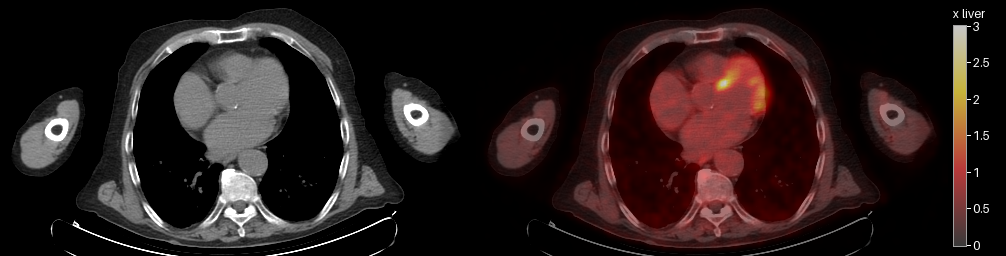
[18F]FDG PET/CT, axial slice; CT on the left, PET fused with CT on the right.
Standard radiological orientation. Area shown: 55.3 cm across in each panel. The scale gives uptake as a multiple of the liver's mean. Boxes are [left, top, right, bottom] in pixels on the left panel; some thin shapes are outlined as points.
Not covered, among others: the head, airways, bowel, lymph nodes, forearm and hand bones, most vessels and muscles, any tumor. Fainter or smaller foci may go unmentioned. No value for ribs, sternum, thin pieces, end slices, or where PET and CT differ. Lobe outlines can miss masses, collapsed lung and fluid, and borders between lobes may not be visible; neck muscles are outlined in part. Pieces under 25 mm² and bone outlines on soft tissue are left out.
Chest.
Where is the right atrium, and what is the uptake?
At [173, 72, 213, 128]; about 0.7 x liver.
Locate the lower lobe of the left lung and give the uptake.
At [259, 119, 341, 220]; about 0.3 x liver.
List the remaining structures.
Aorta: [239, 149, 267, 175] and [217, 86, 230, 103]; about 0.7 x liver
Left ribs: [329, 83, 338, 103] and [341, 123, 348, 142] and [339, 156, 347, 177] and [317, 193, 337, 220] and [256, 198, 279, 222]
Left paraspinal muscles: [246, 219, 276, 234]; about 0.4 x liver
Right humerus: [45, 118, 68, 141]; about 0.2 x liver
Upper lobe of the left lung: [265, 39, 337, 132]; about 0.2 x liver
Right ribs: [132, 91, 139, 117] and [126, 134, 132, 152] and [129, 165, 139, 185] and [204, 199, 223, 224] and [144, 204, 163, 227]
Lower lobe of the right lung: [135, 137, 221, 227]; about 0.3 x liver
Right paraspinal muscles: [205, 220, 235, 236]; about 0.5 x liver
Middle lobe of the right lung: [134, 44, 206, 154]; about 0.2 x liver
Left ventricle: [237, 67, 281, 114]; about 0.7 x liver
Right ventricle: [209, 52, 254, 83]; about 0.6 x liver
Left atrium: [206, 104, 272, 152]; about 0.7 x liver
Left humerus: [404, 103, 427, 125]; about 0.2 x liver
Heart muscle: outline 263,58 273,58 280,62 289,78 288,104 276,116 273,116 273,112 280,101 282,87 278,74 271,67 262,67 249,88 238,87 238,83 254,62; about 1.9 x liver
Sternum: [214, 29, 246, 42]
Vertebrae (parts of three levels): [222, 172, 255, 201] and [245, 206, 253, 211] and [226, 208, 234, 212] and [224, 210, 256, 225] and [238, 226, 243, 236]